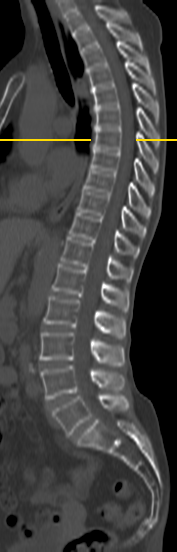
The yellow line on this side view shows where the following axial slice lies.
The line crosses the T7 vertebral body.
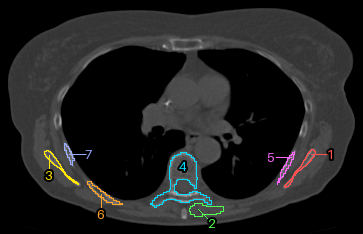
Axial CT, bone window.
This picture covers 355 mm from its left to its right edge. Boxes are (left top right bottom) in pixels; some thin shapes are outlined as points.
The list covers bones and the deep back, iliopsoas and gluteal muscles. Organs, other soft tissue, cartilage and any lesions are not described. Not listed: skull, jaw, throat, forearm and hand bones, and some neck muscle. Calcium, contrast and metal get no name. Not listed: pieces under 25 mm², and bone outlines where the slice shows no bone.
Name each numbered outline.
1: left scapula
2: left deep back muscles
3: right scapula
4: T7 vertebra
5: left 7th rib
6: right 7th rib
7: right 6th rib
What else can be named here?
Part of T6: (181 208 186 217)
Left 3rd rib: (258 51 280 67)
Left 4th rib: (292 78 305 91)
Left 5th rib: (304 100 311 113)
Left 6th rib: (300 121 306 137)
Right 3rd rib: (81 49 109 70)
Right 4th rib: (58 86 68 100)
Right 5th rib: (53 114 60 128)
Sternum: (170 39 203 50)
Right deep back muscles: (149 203 179 216)